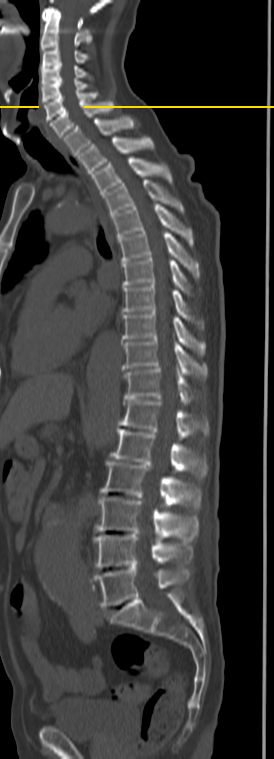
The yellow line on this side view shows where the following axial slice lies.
Level: C6.
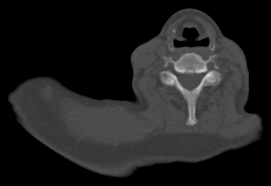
Transverse CT slice, bone window.
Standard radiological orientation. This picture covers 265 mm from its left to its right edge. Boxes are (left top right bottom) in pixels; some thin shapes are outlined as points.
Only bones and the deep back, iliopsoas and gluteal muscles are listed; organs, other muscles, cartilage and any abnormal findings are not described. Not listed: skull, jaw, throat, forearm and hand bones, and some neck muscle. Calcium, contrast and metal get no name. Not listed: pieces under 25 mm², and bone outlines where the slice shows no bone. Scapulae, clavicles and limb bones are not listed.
[{"structure": "C6", "location": "(164 53 216 72)"}, {"structure": "part of C7", "location": "outline 163,71 173,73 180,86 189,91 194,90 209,71 220,74 219,82 209,82 197,94 194,124 187,124 189,103 186,97 174,84 163,82 160,76"}, {"structure": "left paraspinal muscles (part)", "location": "(201 110 217 127)"}, {"structure": "right paraspinal muscles (part)", "location": "(155 102 180 126)"}]